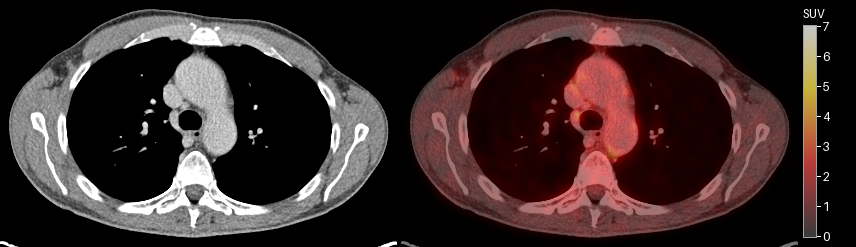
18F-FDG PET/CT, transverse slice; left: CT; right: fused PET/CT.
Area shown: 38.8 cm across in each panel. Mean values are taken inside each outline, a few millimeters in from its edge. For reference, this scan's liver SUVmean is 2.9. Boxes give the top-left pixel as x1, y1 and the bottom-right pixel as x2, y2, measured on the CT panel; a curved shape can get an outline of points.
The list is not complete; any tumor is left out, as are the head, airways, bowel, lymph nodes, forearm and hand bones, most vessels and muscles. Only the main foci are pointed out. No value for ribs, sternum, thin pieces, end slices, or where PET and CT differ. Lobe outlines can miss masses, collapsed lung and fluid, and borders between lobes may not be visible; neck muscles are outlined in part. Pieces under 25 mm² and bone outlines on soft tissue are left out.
The slice passes through the chest.
Structures:
- Left lower lobe: x1=213 y1=155 x2=309 y2=204; SUVmean 0.6, well below the liver
- Right lower lobe: outline 176,162 171,184 158,195 140,201 116,198
- Left upper lobe: x1=207 y1=46 x2=331 y2=178; SUVmean 0.5, well below the liver
- Right upper lobe: x1=67 y1=39 x2=191 y2=196; SUVmean 0.6, well below the liver
- Aorta: x1=176 y1=57 x2=237 y2=154; SUVmean 2.1, below the liver
- Left deep back muscles: x1=199 y1=209 x2=232 y2=227; SUVmean 0.9
- Right deep back muscles: x1=156 y1=208 x2=189 y2=227; SUVmean 1.1
- Left scapula: outline 358,124 366,126 367,133 353,147 345,167 325,199 327,187 339,174 344,164
- Right scapula: outline 35,112 40,113 44,118 48,136 47,155 66,190 65,194 47,162 44,135 32,124 31,115
- Sternum: x1=189 y1=27 x2=221 y2=45
- Vertebrae (parts of two levels): x1=178 y1=151 x2=212 y2=187 and x1=158 y1=191 x2=187 y2=211 and x1=199 y1=191 x2=231 y2=213 and x1=188 y1=209 x2=198 y2=224; SUVmean 2.2
- Right ribs: x1=125 y1=34 x2=147 y2=47 and x1=70 y1=63 x2=89 y2=88 and x1=58 y1=115 x2=66 y2=153 and x1=78 y1=177 x2=101 y2=201 and outline 174,179 179,187 177,193 149,213 121,208 127,203 159,196 172,185
- Left ribs: x1=264 y1=48 x2=291 y2=65 and x1=319 y1=82 x2=334 y2=107 and x1=330 y1=125 x2=338 y2=151 and x1=296 y1=175 x2=318 y2=199 and outline 213,181 225,196 241,203 258,206 263,211 237,213 211,195 209,188